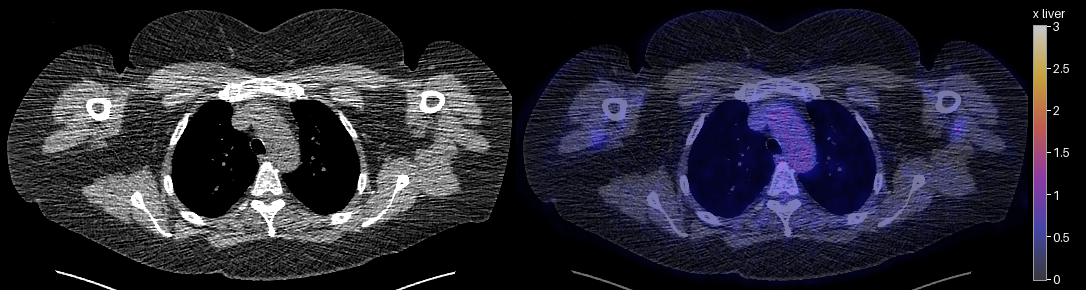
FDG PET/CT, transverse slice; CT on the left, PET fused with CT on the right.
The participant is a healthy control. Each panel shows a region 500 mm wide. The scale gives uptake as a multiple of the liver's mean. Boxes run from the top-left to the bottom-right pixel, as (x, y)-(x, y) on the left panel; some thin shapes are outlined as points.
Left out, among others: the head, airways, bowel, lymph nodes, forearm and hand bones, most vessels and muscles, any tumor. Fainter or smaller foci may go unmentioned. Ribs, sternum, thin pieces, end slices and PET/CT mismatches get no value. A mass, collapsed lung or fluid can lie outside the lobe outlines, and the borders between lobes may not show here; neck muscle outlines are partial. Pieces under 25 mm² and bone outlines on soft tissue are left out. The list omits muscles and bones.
Thoracic level.
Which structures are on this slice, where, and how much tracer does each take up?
Anatomy and uptake:
- Lower lobe of the left lung: (305, 202)-(334, 212)
- Upper lobe of the left lung: (282, 104)-(358, 208); about 0.2 x liver
- Upper lobe of the right lung: (173, 106)-(257, 215); about 0.2 x liver
- Aorta: (264, 118)-(297, 166); about 0.8 x liver